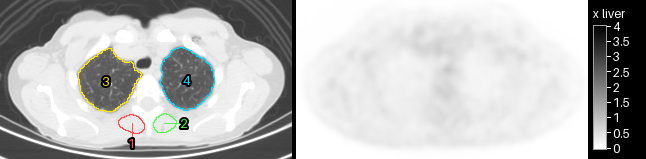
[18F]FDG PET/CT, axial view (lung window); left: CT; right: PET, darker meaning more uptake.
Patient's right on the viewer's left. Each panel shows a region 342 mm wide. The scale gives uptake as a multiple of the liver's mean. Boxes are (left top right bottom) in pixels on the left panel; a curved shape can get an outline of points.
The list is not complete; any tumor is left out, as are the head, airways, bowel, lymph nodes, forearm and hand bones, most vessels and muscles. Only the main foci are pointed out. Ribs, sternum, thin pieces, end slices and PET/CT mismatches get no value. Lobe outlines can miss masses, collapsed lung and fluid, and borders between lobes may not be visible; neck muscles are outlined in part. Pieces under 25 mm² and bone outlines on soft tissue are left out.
Chest.
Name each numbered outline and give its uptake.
1: right deep back muscles, mean uptake 0.4 times the liver's
2: left deep back muscles, mean uptake 0.4 times the liver's
3: right upper lobe, mean uptake 0.2 times the liver's
4: left upper lobe, mean uptake 0.2 times the liver's
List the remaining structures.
Left clavicle: (157 28 175 41)
Right clavicle: (114 29 134 42)
Left scapula: outline 244,82 252,82 254,85 242,94 231,129 226,128 227,121 224,118 207,119 195,127 210,115 229,110 236,103
Right scapula: outline 39,85 50,88 54,103 64,113 77,113 92,123 96,130 84,120 67,118 62,124 65,133 60,134 50,97 37,89
Vertebrae (parts of two levels): (140 76 153 81) and (138 82 158 101) and outline 133,107 138,107 145,112 151,112 156,108 162,109 151,120 149,134 147,133 145,121 132,109
Right ribs: (87 33 109 60) and (70 73 77 88) and (78 100 87 110)
Left ribs: (183 36 203 55) and (215 69 221 83) and (208 95 216 106)